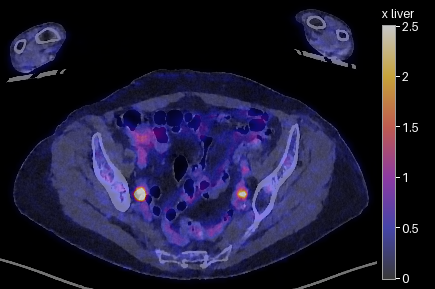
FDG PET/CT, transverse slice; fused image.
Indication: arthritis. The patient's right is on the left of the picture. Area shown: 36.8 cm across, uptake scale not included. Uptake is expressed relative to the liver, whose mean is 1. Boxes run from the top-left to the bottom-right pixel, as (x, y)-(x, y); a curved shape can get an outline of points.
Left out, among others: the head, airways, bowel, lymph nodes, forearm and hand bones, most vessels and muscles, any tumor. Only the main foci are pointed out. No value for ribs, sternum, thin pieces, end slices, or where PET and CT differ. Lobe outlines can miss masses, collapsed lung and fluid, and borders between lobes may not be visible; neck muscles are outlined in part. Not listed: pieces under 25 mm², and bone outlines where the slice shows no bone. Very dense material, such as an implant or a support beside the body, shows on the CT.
Pelvis.
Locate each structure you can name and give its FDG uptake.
Left external iliac artery at (241, 159)-(247, 166). The right external iliac artery is at (137, 148)-(145, 155). The left external iliac vein is at (241, 165)-(250, 177). Right external iliac vein at (137, 156)-(145, 169). Left gluteus maximus, outline (317, 193) (324, 196) (322, 206) (307, 223) (248, 257) (234, 257), about 0.2 x liver. Right gluteus maximus outline (58, 185) (136, 239) (156, 256) (157, 264) (140, 260) (125, 247) (74, 220) (61, 204): about 0.2 x liver. Left gluteus medius, outline (315, 135) (324, 136) (330, 147) (327, 178) (281, 215) (275, 215) (278, 202) (311, 164), about 0.2 x liver. Right gluteus medius (55, 135)-(100, 204): about 0.2 x liver. Left gluteus minimus outline (303, 130) (314, 133) (307, 166) (284, 192) (280, 192) (278, 190) (297, 164): about 0.2 x liver. The right gluteus minimus is at outline (81, 130) (87, 133) (91, 169) (107, 191) (108, 198) (104, 198) (92, 186) (78, 164) (75, 147), about 0.2 x liver. Left iliopsoas muscle, outline (288, 122) (291, 122) (291, 127) (281, 158) (270, 174) (258, 177) (246, 156) (252, 151) (261, 156) (268, 155), about 0.2 x liver. The right iliopsoas muscle is at outline (95, 121) (102, 122) (111, 137) (133, 153) (133, 164) (128, 174) (121, 174) (109, 157), about 0.3 x liver. Left iliac bone outline (296, 123) (298, 156) (295, 168) (278, 189) (271, 211) (258, 220) (254, 231) (247, 235) (256, 222) (253, 209) (256, 187) (281, 162) (290, 129): about 0.5 x liver. Right iliac bone (90, 132)-(129, 211): about 0.5 x liver. Sacrum, (156, 247)-(231, 268), about 0.4 x liver.
There is also increased uptake at (134, 188)-(145, 200) and (239, 191)-(245, 196) (highest among them: peak above the display maximum of 2.5 x liver), outside the named organs.